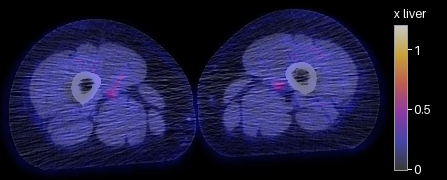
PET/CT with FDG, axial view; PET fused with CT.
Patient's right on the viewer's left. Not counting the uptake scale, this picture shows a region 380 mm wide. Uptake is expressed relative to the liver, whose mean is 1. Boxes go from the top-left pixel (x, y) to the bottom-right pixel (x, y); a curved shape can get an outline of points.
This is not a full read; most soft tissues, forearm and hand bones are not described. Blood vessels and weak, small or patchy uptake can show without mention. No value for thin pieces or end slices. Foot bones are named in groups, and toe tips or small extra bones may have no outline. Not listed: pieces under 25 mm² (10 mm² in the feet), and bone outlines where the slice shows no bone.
Thighs.
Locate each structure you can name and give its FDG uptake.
The left femur is at (285, 62) to (316, 94), mean uptake 0.1 times the liver's. Right femur, (71, 71) to (100, 104), mean uptake 0.1 times the liver's.